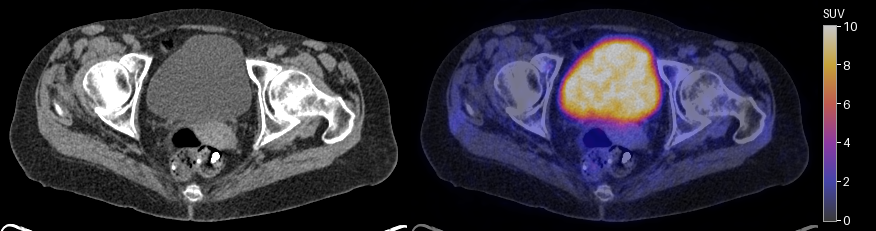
18F-FDG PET/CT, axial view; CT on the left, PET fused with CT on the right.
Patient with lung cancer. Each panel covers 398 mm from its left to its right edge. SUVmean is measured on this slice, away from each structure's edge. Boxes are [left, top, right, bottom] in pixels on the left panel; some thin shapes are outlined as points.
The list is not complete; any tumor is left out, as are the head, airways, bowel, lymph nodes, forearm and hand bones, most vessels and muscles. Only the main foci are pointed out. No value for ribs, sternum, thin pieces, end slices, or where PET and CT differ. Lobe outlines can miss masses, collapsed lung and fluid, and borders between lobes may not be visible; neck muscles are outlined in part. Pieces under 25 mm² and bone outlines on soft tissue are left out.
Pelvic level.
| Structure | Location | Uptake |
|---|---|---|
| urinary bladder | [147, 35, 250, 119] | peak over SUV 10, where the scale ends |
| left femoral artery | [277, 44, 285, 54] | - |
| right femoral artery | [123, 35, 133, 43] | - |
| left femoral vein | [266, 47, 276, 57] | - |
| right femoral vein | [131, 40, 141, 49] | - |
| left gluteus maximus | outline 326,146 339,147 341,152 325,165 295,172 234,196 218,196 218,189 226,181 258,164 289,153 | SUVmean about 0.9 |
| right gluteus maximus | outline 45,120 113,147 154,170 167,184 167,194 158,194 113,169 58,151 41,131 41,123 | SUVmean about 1.0 |
| right gluteus medius | [40, 78, 62, 119] | SUVmean about 1.3 |
| right gluteus minimus | [57, 84, 70, 106] | - |
| left iliopsoas | [292, 53, 325, 85] | SUVmean about 0.9 |
| right iliopsoas | [89, 36, 122, 54] | SUVmean about 0.9 |
| left hip bone around the acetabulum | [246, 59, 298, 148] | SUVmean about 1.4 |
| right hip bone around the acetabulum | outline 130,52 151,57 132,112 136,137 113,128 95,111 98,106 111,105 123,96 127,80 118,62 | SUVmean about 1.3 |
| coccyx or lowest sacrum | [184, 185, 202, 200] | - |
| left femur | [269, 69, 354, 143] | SUVmean about 0.8 |
| right femur | [81, 60, 131, 109] and [56, 105, 62, 114] | SUVmean about 0.7 |